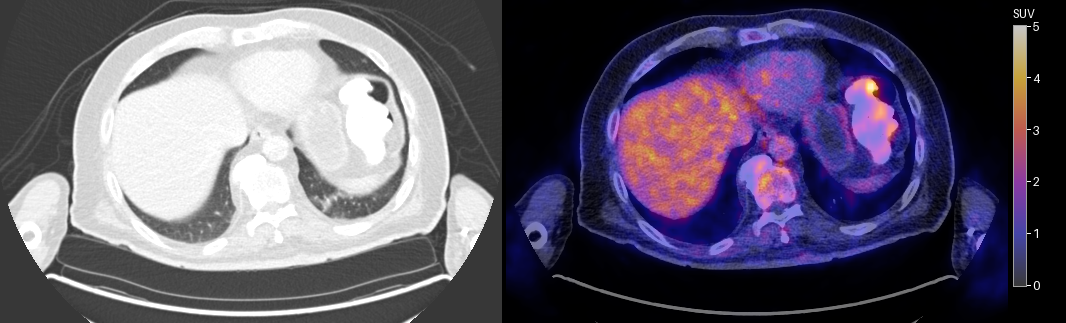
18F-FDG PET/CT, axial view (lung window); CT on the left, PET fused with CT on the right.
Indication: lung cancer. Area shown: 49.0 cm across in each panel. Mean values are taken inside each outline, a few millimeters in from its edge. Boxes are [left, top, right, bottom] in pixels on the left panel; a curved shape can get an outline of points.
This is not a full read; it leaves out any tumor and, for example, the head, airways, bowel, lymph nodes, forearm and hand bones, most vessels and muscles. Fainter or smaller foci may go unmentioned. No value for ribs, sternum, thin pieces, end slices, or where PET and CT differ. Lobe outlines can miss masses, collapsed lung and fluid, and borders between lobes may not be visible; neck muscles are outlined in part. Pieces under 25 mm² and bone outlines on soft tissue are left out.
Lower chest and upper abdomen.
[{"structure": "liver", "location": "[112, 78, 242, 217]", "uptake": "SUVmean 2.8"}, {"structure": "left lower lobe", "location": "outline 386,76 398,90 407,119 407,160 401,183 378,211 354,220 328,217 312,204 298,180 300,168 294,152 295,144 286,130 294,127 294,140 332,184 348,193 370,191 399,167 400,150 405,141 402,115", "uptake": "SUVmean 0.7"}, {"structure": "right lower lobe", "location": "outline 248,136 247,143 234,155 228,170 234,205 230,224 213,240 186,243 158,234 132,211 126,201 125,195 143,212 166,221 190,215 211,192 226,151 244,144", "uptake": "SUVmean 0.8"}, {"structure": "right middle lobe", "location": "outline 186,48 202,48 208,54 186,61 167,80 120,98 123,90 146,68 158,59", "uptake": "SUVmean 0.3"}, {"structure": "left upper lobe", "location": "[320, 39, 385, 78]", "uptake": "SUVmean 0.6"}, {"structure": "spleen", "location": "[345, 178, 373, 187]"}, {"structure": "stomach", "location": "[302, 102, 347, 169]", "uptake": "SUVmean 0.9"}, {"structure": "myocardium", "location": "[269, 51, 321, 114]", "uptake": "SUVmean 1.2"}, {"structure": "left ventricle", "location": "[297, 65, 304, 77]"}, {"structure": "right ventricle", "location": "[231, 50, 293, 106]", "uptake": "SUVmean 1.8"}, {"structure": "aorta", "location": "[263, 136, 288, 160]", "uptake": "SUVmean 2.0"}, {"structure": "inferior vena cava", "location": "[222, 122, 247, 146]", "uptake": "SUVmean 2.1"}, {"structure": "left deep back muscles", "location": "[282, 219, 325, 238]", "uptake": "SUVmean 0.8"}, {"structure": "right deep back muscles", "location": "[232, 225, 271, 249]", "uptake": "SUVmean 1.2"}, {"structure": "right humerus", "location": "[19, 222, 40, 248]", "uptake": "SUVmean 0.5"}, {"structure": "sternum", "location": "[233, 27, 264, 44]"}, {"structure": "vertebrae (parts of two levels)", "location": "[237, 156, 288, 209] and outline 286,207 293,208 296,215 282,218 276,226 270,221 262,221 254,227 253,234 248,234 246,225 258,212 273,216 and [275, 230, 282, 241]", "uptake": "SUVmean 2.3"}, {"structure": "right ribs", "location": "[126, 55, 151, 80] and [101, 111, 113, 141] and [108, 175, 120, 201] and [134, 221, 168, 247] and [205, 238, 227, 254]"}, {"structure": "left ribs", "location": "[369, 50, 387, 72] and [402, 93, 413, 115] and [409, 138, 416, 164] and [392, 179, 411, 211] and [334, 224, 368, 234]"}]
A focus of increased uptake lies in the lower chest or upper abdomen, left of the midline, at [362, 82, 367, 90]; peak SUV 4.6 in this picture.